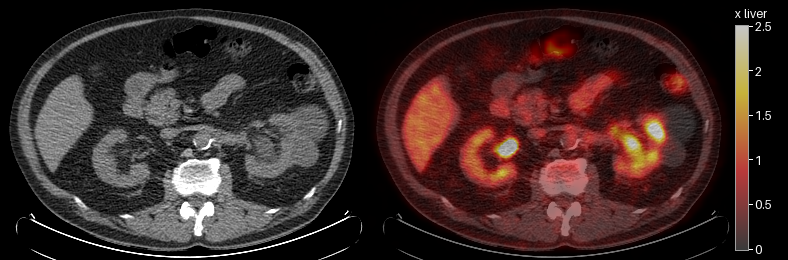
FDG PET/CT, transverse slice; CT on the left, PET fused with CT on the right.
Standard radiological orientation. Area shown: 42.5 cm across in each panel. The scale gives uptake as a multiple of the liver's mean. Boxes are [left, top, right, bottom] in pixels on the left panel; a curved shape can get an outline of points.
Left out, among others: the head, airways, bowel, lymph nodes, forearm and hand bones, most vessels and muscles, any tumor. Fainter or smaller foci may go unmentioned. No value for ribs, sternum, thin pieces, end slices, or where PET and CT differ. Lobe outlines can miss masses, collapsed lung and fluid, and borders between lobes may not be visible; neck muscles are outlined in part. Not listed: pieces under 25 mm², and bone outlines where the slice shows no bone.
Abdomen.
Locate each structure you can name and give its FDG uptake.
Anatomy and uptake:
- Left kidney: [245, 115, 304, 177]; mean uptake 1.6 times the liver's
- Right kidney: [92, 129, 149, 187]; mean uptake 1.2 times the liver's
- Liver: [36, 75, 92, 169]; mean uptake on this slice 1.1 times the whole liver's mean
- Pancreas: [145, 88, 178, 125]; mean uptake 0.6 times the liver's
- Stomach: [125, 60, 177, 93]; mean uptake 0.4 times the liver's
- Aorta: [192, 131, 210, 148]; mean uptake 0.7 times the liver's
- Inferior vena cava: [160, 128, 179, 138]
- Left deep back muscles: [206, 207, 262, 239]; mean uptake 0.3 times the liver's
- Right deep back muscles: [133, 212, 191, 239]; mean uptake 0.3 times the liver's
- Left psoas: [220, 167, 231, 197]
- Right psoas: [163, 176, 175, 200]
- Vertebrae (parts of two levels): [175, 159, 219, 194] and [180, 202, 188, 215] and [206, 202, 213, 214] and [194, 206, 209, 235] and [184, 208, 193, 217]; mean uptake 0.8 times the liver's
- Right ribs: [74, 197, 83, 206] and [120, 215, 130, 217]
- Left ribs: [305, 188, 315, 197] and [267, 209, 278, 212]
Increased uptake in or close to the left kidney lies at [259, 137, 270, 149] and [280, 122, 296, 139]; highest among them: peak above 2.5 times the liver's mean, the top of the scale. On PET there is increased uptake at [130, 139, 149, 155], in or next to the right kidney (peak above 2.5 times the liver's mean, the top of the scale).